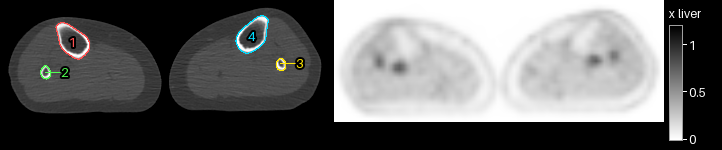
FDG PET/CT, transverse slice (bone window); left: CT; right: PET, darker meaning more uptake.
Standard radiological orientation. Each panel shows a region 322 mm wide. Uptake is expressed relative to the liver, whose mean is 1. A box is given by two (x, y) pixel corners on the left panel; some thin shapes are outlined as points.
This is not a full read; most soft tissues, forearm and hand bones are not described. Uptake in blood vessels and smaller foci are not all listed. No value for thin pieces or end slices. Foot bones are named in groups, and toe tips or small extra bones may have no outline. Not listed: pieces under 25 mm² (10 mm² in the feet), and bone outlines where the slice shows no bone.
The slice passes through the lower legs.
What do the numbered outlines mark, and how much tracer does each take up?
1: right tibia, mean uptake 0.2 times the liver's
2: right fibula
3: left fibula
4: left tibia, mean uptake 0.1 times the liver's